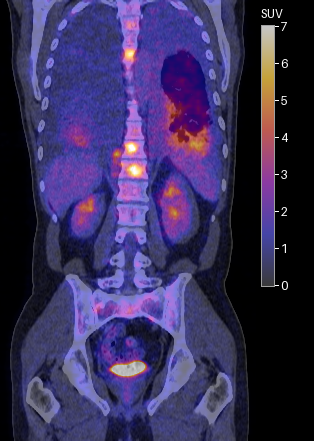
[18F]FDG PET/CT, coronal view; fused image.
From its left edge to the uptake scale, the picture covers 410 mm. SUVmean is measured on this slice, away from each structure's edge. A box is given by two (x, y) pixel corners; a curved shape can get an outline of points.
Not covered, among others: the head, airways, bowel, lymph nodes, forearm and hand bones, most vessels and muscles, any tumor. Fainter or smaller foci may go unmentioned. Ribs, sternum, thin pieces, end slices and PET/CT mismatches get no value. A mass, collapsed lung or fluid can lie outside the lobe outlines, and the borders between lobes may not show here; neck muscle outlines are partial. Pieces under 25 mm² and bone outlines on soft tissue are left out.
The plane lies in the back part of the trunk.
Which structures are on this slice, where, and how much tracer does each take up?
On this slice:
- Urinary bladder: (135, 366)-(145, 374)
- Left kidney: (160, 173)-(198, 243); SUVmean 2.5
- Right kidney: (71, 193)-(105, 237); SUVmean 2.6
- Liver: (45, 150)-(102, 219); SUVmean 1.9
- Spleen: (170, 150)-(220, 200); SUVmean 2.1
- Aorta: (134, 51)-(150, 110); SUVmean 1.8
- Left gluteus maximus: (226, 351)-(232, 363)
- Right gluteus maximus: (24, 345)-(33, 363)
- Left gluteus medius: (186, 281)-(232, 369); SUVmean 0.6
- Right gluteus medius: (27, 281)-(71, 378); SUVmean 0.6
- Left gluteus minimus: (191, 345)-(200, 356)
- Right gluteus minimus: (53, 349)-(65, 371) and (68, 330)-(72, 341)
- Left psoas: (148, 201)-(165, 264); SUVmean 0.9
- Right psoas: (95, 191)-(115, 264); SUVmean 0.9
- Left ilium, acetabulum and ischium: outline (181, 272) (190, 274) (184, 285) (184, 294) (182, 295) (182, 316) (184, 317) (184, 344) (191, 355) (194, 367) (184, 384) (177, 391) (169, 393) (157, 405) (150, 416) (147, 408) (148, 402) (158, 396) (164, 387) (167, 370) (169, 369) (169, 360) (174, 348) (174, 338) (169, 330) (164, 327) (166, 324) (166, 308) (169, 305) (169, 295) (166, 292) (166, 287) (176, 280); SUVmean 1.1
- Right ilium, acetabulum and ischium: outline (67, 274) (77, 276) (91, 291) (89, 307) (93, 313) (94, 329) (89, 332) (84, 340) (84, 352) (92, 389) (101, 400) (107, 403) (107, 414) (103, 414) (100, 407) (89, 397) (81, 395) (78, 388) (71, 384) (62, 369) (64, 367) (64, 358) (73, 344) (73, 330) (75, 329) (75, 300) (73, 299) (73, 289) (66, 279); SUVmean 1.2
- Sacrum: (90, 287)-(168, 327); SUVmean 2.0
- Left femur: (195, 373)-(231, 423); SUVmean 0.4
- Right femur: (26, 377)-(58, 423); SUVmean 0.4
- Left scapula: outline (203, 0) (219, 0) (220, 2) (220, 20) (229, 51) (228, 80) (224, 91) (222, 91) (221, 87) (225, 72) (224, 60) (222, 59) (211, 13); SUVmean 0.8
- Right scapula: outline (32, 0) (62, 0) (55, 1) (50, 6) (44, 19) (35, 64) (40, 98) (35, 97) (31, 80); SUVmean 0.9
- Vertebrae (parts of 15 levels): (116, 0)-(139, 16) and (120, 17)-(138, 31) and (122, 32)-(137, 46) and (122, 47)-(135, 61) and (123, 62)-(131, 74) and (128, 98)-(135, 104) and (127, 107)-(140, 119) and (124, 122)-(143, 138) and (122, 141)-(145, 157) and (119, 160)-(147, 177) and (117, 180)-(147, 200) and (117, 205)-(147, 224) and (115, 227)-(145, 243) and (109, 251)-(123, 265) and (134, 251)-(151, 267) and (97, 270)-(121, 288) and (134, 270)-(161, 286); SUVmean 2.1 outside the foci
- Right ribs: (101, 0)-(114, 5) and (72, 2)-(86, 12) and (59, 21)-(65, 29) and (51, 39)-(57, 50) and (46, 58)-(52, 68) and (43, 77)-(49, 87) and (42, 98)-(47, 110) and (38, 120)-(44, 132) and (38, 146)-(42, 159) and (40, 180)-(42, 190) and (52, 214)-(56, 220)
- Left ribs: (142, 0)-(151, 3) and (170, 2)-(185, 8) and (194, 17)-(201, 25) and (202, 32)-(208, 42) and (205, 51)-(211, 59) and (209, 69)-(214, 78) and (213, 92)-(218, 104) and (219, 116)-(223, 130) and (222, 144)-(226, 157) and (221, 178)-(224, 189)
Increased uptake in or close to the urinary bladder lies at (109, 360)-(146, 376); peak above SUV 7, the top of the scale. Increased uptake in or close to the left kidney lies at (164, 188)-(178, 196) and (169, 206)-(177, 217); highest among them: peak SUV 5.5 in this picture. On PET there is increased uptake at (80, 199)-(92, 211), in or next to the right kidney (peak SUV 5.0 in this picture).
There is a focus of increased uptake in the spine (peak above SUV 7, the top of the scale), at (124, 143)-(136, 153). Focal uptake in the spine, at (125, 163)-(143, 175): peak above SUV 7, the top of the scale. Focal uptake at the edge of the spine, at (122, 49)-(136, 61): peak SUV 6.6 in this picture. At the edge of a vertebra, degenerative change or muscle can take up FDG; infection, inflammation or a tumor can look the same.
There is increased uptake at (184, 129)-(205, 153), (172, 135)-(185, 145) and (113, 150)-(119, 157) (highest among them: peak SUV 5.8 in this picture).